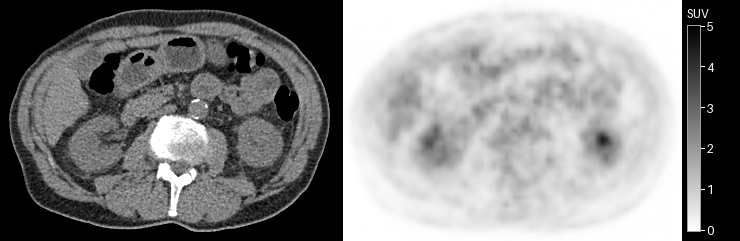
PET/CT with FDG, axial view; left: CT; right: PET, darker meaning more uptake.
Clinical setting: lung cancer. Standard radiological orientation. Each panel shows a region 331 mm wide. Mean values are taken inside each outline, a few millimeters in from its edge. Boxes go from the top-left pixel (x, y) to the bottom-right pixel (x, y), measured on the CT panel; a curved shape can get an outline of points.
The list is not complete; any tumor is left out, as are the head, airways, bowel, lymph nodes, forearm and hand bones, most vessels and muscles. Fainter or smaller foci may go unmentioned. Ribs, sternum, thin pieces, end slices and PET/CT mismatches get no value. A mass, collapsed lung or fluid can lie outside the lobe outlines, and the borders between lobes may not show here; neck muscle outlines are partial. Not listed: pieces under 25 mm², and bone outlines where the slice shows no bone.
The slice passes through the abdomen.
Outlined structures:
- Gallbladder: (73, 50) to (101, 80); SUVmean 1.3
- Left kidney: (237, 118) to (283, 166); SUVmean 2.3
- Right kidney: (70, 116) to (121, 170); SUVmean 2.2
- Liver: (43, 51) to (89, 144) and outline (160, 34) (173, 35) (163, 43) (150, 46) (127, 44) (124, 49) (103, 55) (97, 50) (105, 42) (127, 42); SUVmean 1.8
- Pancreas: (134, 90) to (167, 110); SUVmean 1.7
- Stomach: (124, 34) to (224, 86); SUVmean 1.4
- Aorta: (188, 99) to (207, 118); SUVmean 1.4
- Inferior vena cava: (154, 105) to (175, 115)
- Left deep back muscles: (180, 182) to (238, 220); SUVmean 0.7
- Right deep back muscles: (108, 178) to (167, 217); SUVmean 0.6
- Left psoas: (208, 130) to (224, 172); SUVmean 0.8
- Right psoas: (124, 131) to (147, 169); SUVmean 0.8
- Vertebrae (parts of two levels): (151, 116) to (207, 144) and (157, 164) to (169, 178) and (190, 168) to (195, 178) and outline (167, 170) (172, 171) (177, 178) (190, 176) (189, 183) (184, 184) (179, 190) (175, 215) (170, 215) (171, 182) (162, 177); SUVmean 1.6
On PET there is increased uptake at (257, 136) to (263, 143), in or next to the left kidney (peak SUV 4.5 in this picture).